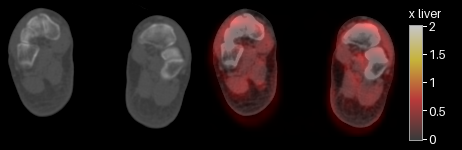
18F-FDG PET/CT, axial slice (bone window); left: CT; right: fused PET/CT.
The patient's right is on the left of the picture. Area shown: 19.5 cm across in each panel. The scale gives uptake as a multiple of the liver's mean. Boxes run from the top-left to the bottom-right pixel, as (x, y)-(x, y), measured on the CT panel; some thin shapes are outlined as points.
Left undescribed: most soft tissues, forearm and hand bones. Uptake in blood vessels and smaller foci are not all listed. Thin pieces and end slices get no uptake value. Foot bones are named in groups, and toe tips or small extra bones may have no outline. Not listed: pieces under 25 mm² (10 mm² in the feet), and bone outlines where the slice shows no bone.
Ankle or foot level.
The left tarsal bones are at (139, 23)-(183, 80), mean uptake 0.2 times the liver's. The right tarsal bones are at (17, 13)-(59, 68), mean uptake 0.2 times the liver's.